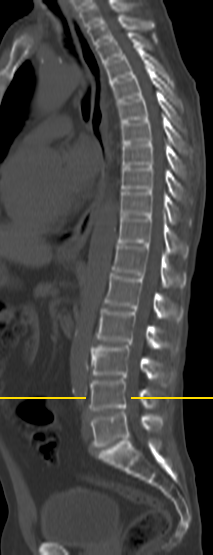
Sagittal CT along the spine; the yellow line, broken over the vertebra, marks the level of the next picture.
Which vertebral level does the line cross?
The line runs through the body of L4.
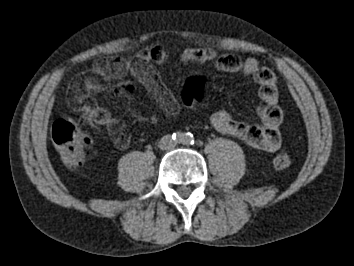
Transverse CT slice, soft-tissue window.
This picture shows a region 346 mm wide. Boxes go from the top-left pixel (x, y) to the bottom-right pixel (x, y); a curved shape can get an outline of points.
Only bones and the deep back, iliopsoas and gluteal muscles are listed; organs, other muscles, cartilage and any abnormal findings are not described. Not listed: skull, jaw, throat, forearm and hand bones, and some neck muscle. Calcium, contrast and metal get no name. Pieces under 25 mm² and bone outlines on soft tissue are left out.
L4 vertebra at (143, 149) to (205, 228). Left deep back muscles at (194, 198) to (247, 237). Right deep back muscles at (123, 203) to (181, 242). Left psoas at (206, 139) to (242, 185). Right psoas: (120, 150) to (155, 189).